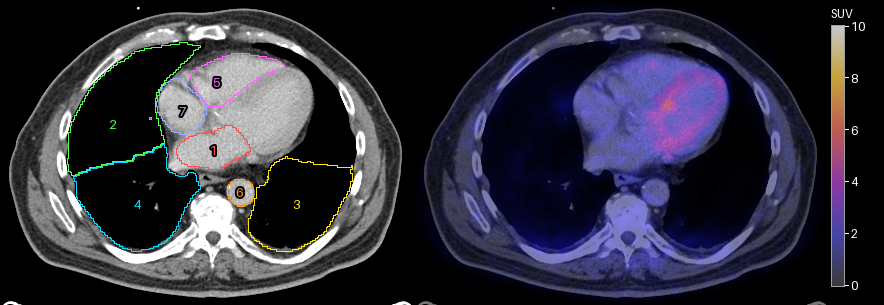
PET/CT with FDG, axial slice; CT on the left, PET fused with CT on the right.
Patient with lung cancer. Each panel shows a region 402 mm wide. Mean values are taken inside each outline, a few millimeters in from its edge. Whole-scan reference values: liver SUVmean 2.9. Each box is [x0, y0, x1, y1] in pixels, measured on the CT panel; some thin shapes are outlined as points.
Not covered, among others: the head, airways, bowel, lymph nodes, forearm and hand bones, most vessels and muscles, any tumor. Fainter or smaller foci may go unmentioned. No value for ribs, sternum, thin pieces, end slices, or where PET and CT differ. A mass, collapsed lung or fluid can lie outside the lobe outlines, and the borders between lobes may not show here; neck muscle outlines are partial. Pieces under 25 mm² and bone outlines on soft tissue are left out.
The slice passes through the chest.
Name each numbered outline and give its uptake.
1: left atrium, SUVmean 1.7, below the liver
2: right middle lobe, SUVmean 0.4, well below the liver
3: left lower lobe, SUVmean 0.3, well below the liver
4: right lower lobe, SUVmean 0.6, well below the liver
5: right ventricle, SUVmean 1.9, below the liver
6: aorta, SUVmean 1.4, below the liver
7: right atrium, SUVmean 1.6, below the liver
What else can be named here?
Left upper lobe: outline 257,44 292,51 309,61 333,85 343,102 355,145 350,166 288,157 304,141 310,127 316,106 313,82 297,64; SUVmean 0.1, well below the liver
Myocardium: outline 285,67 297,68 309,78 313,88 312,109 290,146 276,154 259,157 251,150 283,138 301,114 305,100 301,79 285,75 271,83 249,106 243,109 222,107 257,79; SUVmean 2.7, similar to the liver
Left ventricle: [219, 76, 304, 149]; SUVmean 2.9, similar to the liver
Left deep back muscles: [216, 252, 263, 275]; SUVmean 1.5
Right deep back muscles: [157, 252, 207, 274]; SUVmean 1.2
Right scapula: outline 50,192 61,203 74,226 73,231 68,229 52,207 49,198
Sternum: [190, 26, 224, 40]
Vertebrae (parts of two levels): [208, 198, 221, 203] and outline 221,202 227,202 230,207 227,237 232,239 240,255 229,244 219,243 222,235 215,229 204,233 207,243 202,241 198,248 191,246 201,229 196,208 205,221 217,216 221,219 225,215 and [199, 244, 218, 260] and [185, 249, 193, 255]
Right ribs: [84, 58, 112, 87] and [60, 112, 70, 138] and [57, 153, 66, 177] and [68, 192, 81, 217] and outline 192,223 196,233 179,251 153,260 136,263 122,260 107,246 131,255 147,255 174,241
Left ribs: [290, 45, 303, 55] and [339, 84, 353, 114] and [356, 133, 364, 155] and [350, 172, 360, 195] and outline 232,225 259,250 276,259 298,256 334,228 335,231 321,248 304,260 276,263 251,254 237,243 230,235